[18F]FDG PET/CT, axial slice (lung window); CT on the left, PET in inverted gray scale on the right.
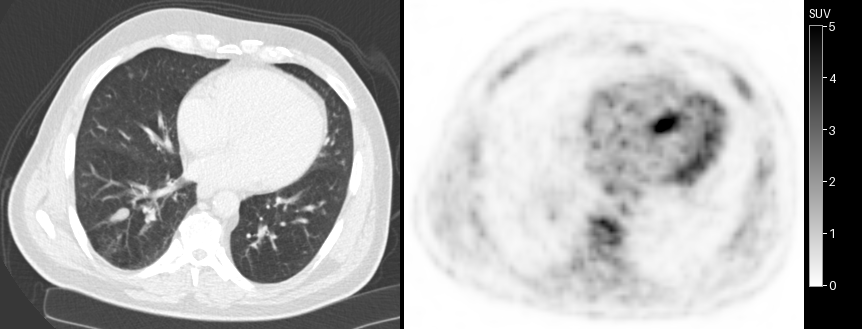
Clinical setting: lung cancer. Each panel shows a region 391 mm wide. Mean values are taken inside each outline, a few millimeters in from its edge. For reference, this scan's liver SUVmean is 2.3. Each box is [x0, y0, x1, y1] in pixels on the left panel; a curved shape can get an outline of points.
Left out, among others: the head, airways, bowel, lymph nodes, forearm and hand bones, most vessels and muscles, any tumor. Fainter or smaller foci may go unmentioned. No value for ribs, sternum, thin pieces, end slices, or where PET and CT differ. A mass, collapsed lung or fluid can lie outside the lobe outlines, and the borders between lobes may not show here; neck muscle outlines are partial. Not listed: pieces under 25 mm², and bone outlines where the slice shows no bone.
The slice passes through the chest.
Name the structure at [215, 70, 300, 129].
Right ventricle, SUVmean about 1.4, below the liver.
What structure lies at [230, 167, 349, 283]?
Left lower lobe, SUVmean about 0.3, well below the liver.
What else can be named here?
Left upper lobe: outline 286,62 311,70 345,102 352,130 349,175 334,167 309,167 326,141 326,105 305,81 273,64; SUVmean about 0.3, well below the liver
Right upper lobe: [130, 48, 154, 60]
Left atrium: [190, 145, 263, 186]; SUVmean about 1.5, below the liver
Myocardium: outline 296,95 308,96 322,110 325,119 322,144 302,175 288,183 272,186 264,183 264,176 286,172 309,149 317,127 312,110 302,103 292,104 263,126 235,135 235,130 272,102; SUVmean about 2.9, above the liver
Left deep back muscles: [200, 270, 241, 302]; SUVmean about 1.1
Sternum: [217, 45, 241, 53]
Right atrium: [176, 85, 231, 151]; SUVmean about 1.6, below the liver
Right deep back muscles: [148, 268, 189, 294]; SUVmean about 0.9
Left ribs: [327, 78, 354, 107] and [350, 153, 360, 194] and outline 338,222 342,222 342,224 336,240 312,269 320,258 318,253 321,247 and outline 221,247 226,258 252,285 252,289 244,288 230,278 228,270 217,256 217,251
Right lower lobe: [75, 145, 195, 269]; SUVmean about 0.4, well below the liver
Right ribs: outline 115,58 118,58 115,63 94,85 89,94 83,97 90,79 98,71 98,68 110,59 and [66, 136, 74, 177] and outline 70,208 77,216 78,223 85,233 86,249 91,257 86,254 76,238 70,223 and outline 176,240 181,245 181,252 169,262 165,270 143,277 141,274 143,270 157,262
Right scapula: [37, 211, 53, 235]
Left ventricle: [235, 104, 316, 175]; SUVmean about 2.2, similar to the liver
Vertebrae (parts of two levels): [169, 213, 228, 278] and [192, 269, 197, 283]; SUVmean about 2.9
Right middle lobe: [76, 48, 228, 167]; SUVmean about 0.3, well below the liver
Aorta: [213, 192, 239, 217]; SUVmean about 1.3, below the liver